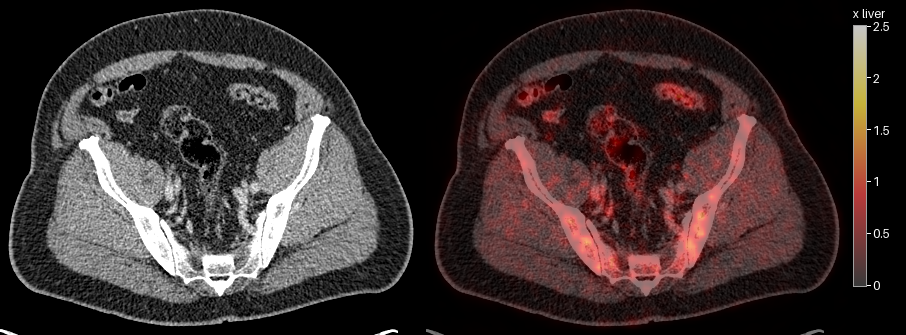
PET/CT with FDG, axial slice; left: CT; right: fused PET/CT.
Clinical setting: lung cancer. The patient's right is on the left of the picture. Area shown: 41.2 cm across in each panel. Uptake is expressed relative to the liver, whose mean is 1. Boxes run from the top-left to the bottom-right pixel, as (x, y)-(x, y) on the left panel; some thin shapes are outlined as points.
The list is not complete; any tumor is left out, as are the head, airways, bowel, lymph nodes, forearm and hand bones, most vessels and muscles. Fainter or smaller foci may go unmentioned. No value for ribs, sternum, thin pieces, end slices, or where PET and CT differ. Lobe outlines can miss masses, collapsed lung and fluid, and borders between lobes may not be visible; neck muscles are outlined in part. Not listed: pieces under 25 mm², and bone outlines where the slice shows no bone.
Pelvis.
[{"structure": "left iliac artery", "location": "(250, 181)-(259, 191)"}, {"structure": "right iliac artery", "location": "(165, 169)-(173, 199)"}, {"structure": "right iliac vein", "location": "(174, 180)-(179, 193)"}, {"structure": "left deep back muscles", "location": "(237, 282)-(242, 287)"}, {"structure": "right deep back muscles", "location": "(197, 283)-(212, 291)"}, {"structure": "left gluteus maximus", "location": "outline (365, 205) (370, 206) (375, 217) (375, 237) (366, 254) (281, 287) (263, 287) (263, 277) (271, 269) (299, 249) (349, 223)", "uptake": "mean uptake 0.2 times the liver's"}, {"structure": "right gluteus maximus", "location": "outline (56, 229) (85, 245) (164, 272) (179, 286) (181, 297) (165, 299) (142, 293) (71, 267) (54, 250) (53, 232)", "uptake": "mean uptake 0.2 times the liver's"}, {"structure": "left gluteus medius", "location": "(297, 137)-(364, 237)", "uptake": "mean uptake 0.3 times the liver's"}, {"structure": "right gluteus medius", "location": "(54, 166)-(141, 251)", "uptake": "mean uptake 0.3 times the liver's"}, {"structure": "left gluteus minimus", "location": "outline (327, 129) (333, 132) (335, 140) (326, 173) (312, 190) (302, 193) (303, 186) (316, 170) (320, 138)", "uptake": "mean uptake 0.3 times the liver's"}, {"structure": "right gluteus minimus", "location": "outline (80, 155) (90, 160) (99, 185) (127, 212) (127, 217) (85, 187) (77, 162)", "uptake": "mean uptake 0.4 times the liver's"}, {"structure": "left iliopsoas", "location": "(256, 118)-(313, 193)", "uptake": "mean uptake 0.3 times the liver's"}, {"structure": "right iliopsoas", "location": "(105, 143)-(161, 205)", "uptake": "mean uptake 0.3 times the liver's"}, {"structure": "left ilium", "location": "outline (317, 114) (329, 118) (329, 124) (319, 138) (315, 170) (293, 197) (284, 230) (265, 265) (260, 248) (266, 205) (273, 195) (290, 184) (299, 171) (316, 131) (311, 118)", "uptake": "mean uptake 0.8 times the liver's"}, {"structure": "right ilium", "location": "outline (93, 135) (98, 137) (99, 150) (116, 182) (137, 203) (152, 209) (158, 217) (159, 227) (172, 252) (173, 264) (169, 268) (163, 267) (148, 250) (131, 212) (100, 184) (93, 157) (79, 144)", "uptake": "mean uptake 0.7 times the liver's"}, {"structure": "sacrum", "location": "outline (260, 215) (264, 217) (259, 238) (261, 267) (255, 277) (234, 277) (219, 294) (202, 277) (185, 282) (176, 273) (173, 246) (163, 230) (162, 221) (172, 232) (176, 244) (184, 249) (184, 261) (199, 272) (203, 270) (205, 255) (230, 255) (235, 268) (241, 269) (251, 257) (251, 241) (256, 237) (256, 221)", "uptake": "mean uptake 0.7 times the liver's"}]